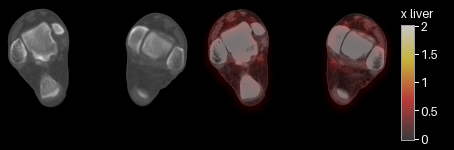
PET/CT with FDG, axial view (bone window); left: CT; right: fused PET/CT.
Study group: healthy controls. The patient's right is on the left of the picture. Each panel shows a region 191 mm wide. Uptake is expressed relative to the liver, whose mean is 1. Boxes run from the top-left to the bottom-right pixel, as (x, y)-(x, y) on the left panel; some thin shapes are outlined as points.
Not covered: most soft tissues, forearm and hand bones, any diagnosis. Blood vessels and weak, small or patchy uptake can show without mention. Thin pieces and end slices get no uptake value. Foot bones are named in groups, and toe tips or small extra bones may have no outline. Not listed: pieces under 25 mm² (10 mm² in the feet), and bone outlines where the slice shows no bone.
The slice passes through the ankles or feet.
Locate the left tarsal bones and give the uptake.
At (139, 29)-(174, 65) and (137, 90)-(147, 98); about 0.0 x liver.
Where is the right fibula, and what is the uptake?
At (10, 38)-(27, 63); about 0.1 x liver.
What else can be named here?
Left tibia: (128, 25)-(150, 53); about 0.1 x liver
Right tarsal bones: (21, 22)-(59, 66) and (40, 74)-(60, 98); about 0.1 x liver
Left fibula: (166, 46)-(183, 69); about 0.1 x liver
Right tibia: (50, 23)-(64, 42)